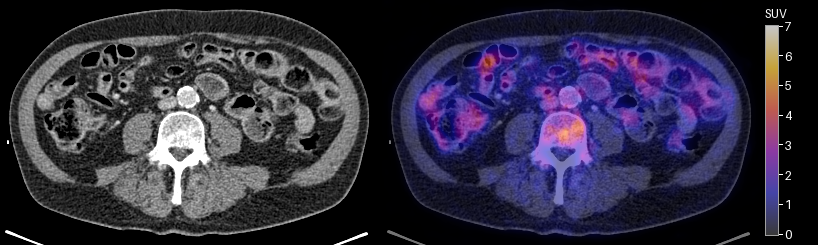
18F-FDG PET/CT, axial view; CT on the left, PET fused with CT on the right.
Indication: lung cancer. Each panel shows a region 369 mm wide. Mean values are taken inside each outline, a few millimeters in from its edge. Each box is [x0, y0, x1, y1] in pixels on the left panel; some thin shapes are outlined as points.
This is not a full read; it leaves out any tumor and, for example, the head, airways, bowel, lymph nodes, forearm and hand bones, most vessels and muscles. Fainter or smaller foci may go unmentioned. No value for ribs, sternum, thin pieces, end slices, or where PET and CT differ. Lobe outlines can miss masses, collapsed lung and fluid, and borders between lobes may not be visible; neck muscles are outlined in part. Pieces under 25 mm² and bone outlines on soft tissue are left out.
The slice passes through the abdomen.
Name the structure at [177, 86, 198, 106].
Aorta, mean SUV 2.2.
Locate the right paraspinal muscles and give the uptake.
At [114, 166, 172, 214]; mean SUV 0.9.
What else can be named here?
IVC: [157, 96, 175, 109]
Right psoas muscle: [124, 113, 153, 152]; mean SUV 0.8
Vertebra: [150, 112, 209, 203]; mean SUV 2.4 outside the foci
Left paraspinal muscles: [185, 169, 243, 215]; mean SUV 0.9
Left psoas muscle: [207, 113, 239, 155]; mean SUV 0.8
A focus of increased uptake lies in the spine, at [177, 129, 186, 139]; SUV up to 4.8 here. A focus of increased uptake lies in the spine, at [190, 121, 200, 134]; SUV up to 4.4 here.